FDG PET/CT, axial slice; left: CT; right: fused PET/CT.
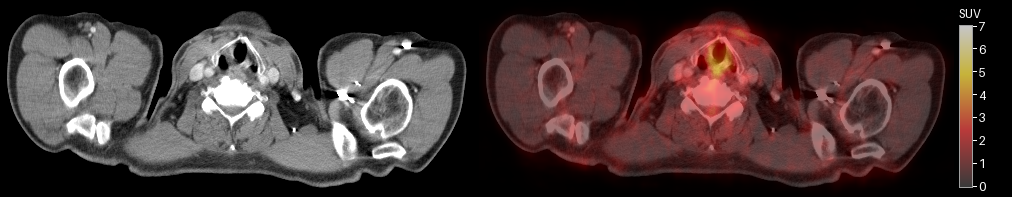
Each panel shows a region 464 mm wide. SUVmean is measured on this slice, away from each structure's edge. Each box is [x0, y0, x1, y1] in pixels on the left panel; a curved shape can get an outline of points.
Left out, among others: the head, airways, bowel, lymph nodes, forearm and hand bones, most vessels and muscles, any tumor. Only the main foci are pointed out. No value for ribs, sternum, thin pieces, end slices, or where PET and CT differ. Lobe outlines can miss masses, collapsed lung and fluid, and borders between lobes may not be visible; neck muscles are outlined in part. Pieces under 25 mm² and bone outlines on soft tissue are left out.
The slice passes through the middle of the neck.
| Structure | Location | Uptake |
|---|---|---|
| left deep back muscles (part) | [238, 122, 262, 145] | SUVmean about 1.4 |
| right deep back muscles (part) | [197, 122, 222, 144] | SUVmean about 1.1 |
| left clavicle | [331, 123, 356, 157] | SUVmean about 0.9 |
| right clavicle | [96, 123, 109, 143] | - |
| left humerus | [361, 78, 411, 140] | SUVmean about 0.6 |
| right humerus | [59, 58, 93, 108] | SUVmean about 0.8 |
| left scapula | [372, 140, 404, 158] | SUVmean about 0.6 |
| right scapula | [66, 114, 95, 137] | SUVmean about 1.1 |
| cervical vertebrae (parts of two levels) | [201, 77, 267, 104] and [214, 91, 225, 104] and outline 206,97 229,117 236,117 257,102 262,103 263,110 254,117 244,113 231,124 229,118 216,108 206,111 201,107 | SUVmean about 2.5 |
A focus of increased uptake lies in the middle of the neck, near the midline, in front of the spine, at [230, 55, 249, 74]; peak SUV 4.6 in this picture.